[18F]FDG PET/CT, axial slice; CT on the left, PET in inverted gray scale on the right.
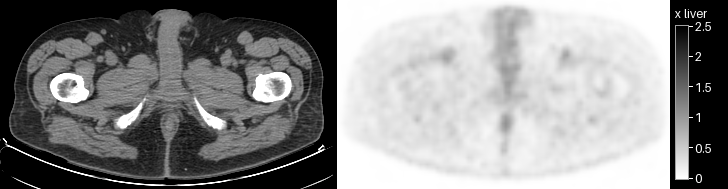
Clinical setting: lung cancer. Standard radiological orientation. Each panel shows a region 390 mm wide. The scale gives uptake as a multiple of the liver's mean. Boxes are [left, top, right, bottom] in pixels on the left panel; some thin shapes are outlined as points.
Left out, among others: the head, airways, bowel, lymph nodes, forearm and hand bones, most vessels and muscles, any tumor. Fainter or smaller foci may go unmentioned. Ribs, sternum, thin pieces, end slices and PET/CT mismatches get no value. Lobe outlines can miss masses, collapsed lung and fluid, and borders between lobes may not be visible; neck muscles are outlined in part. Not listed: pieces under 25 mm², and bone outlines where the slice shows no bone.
The slice passes through the pelvis.
Left gluteus maximus [201, 112, 293, 160]: mean uptake 0.3 times the liver's. Right gluteus maximus [47, 116, 134, 157]: mean uptake 0.3 times the liver's. The left iliopsoas is at [246, 64, 262, 79]. Right iliopsoas at [78, 63, 92, 80]. The left inferior pubic (ischiopubic) ramus and ischium are at outline 193,98 207,113 223,121 222,128 214,128 204,121 193,102. Right inferior pubic (ischiopubic) ramus and ischium at outline 142,102 135,119 124,128 120,128 116,123 117,120 134,110. The left femur is at [253, 72, 291, 101], mean uptake 0.3 times the liver's. Right femur, [50, 73, 87, 102], mean uptake 0.3 times the liver's.